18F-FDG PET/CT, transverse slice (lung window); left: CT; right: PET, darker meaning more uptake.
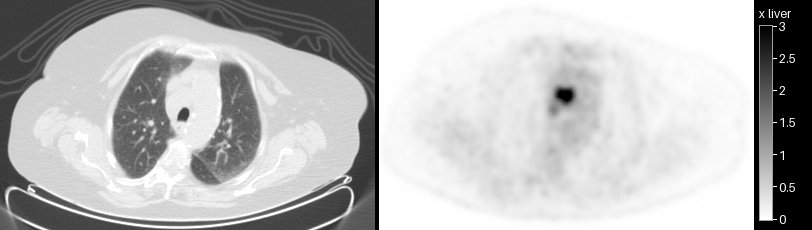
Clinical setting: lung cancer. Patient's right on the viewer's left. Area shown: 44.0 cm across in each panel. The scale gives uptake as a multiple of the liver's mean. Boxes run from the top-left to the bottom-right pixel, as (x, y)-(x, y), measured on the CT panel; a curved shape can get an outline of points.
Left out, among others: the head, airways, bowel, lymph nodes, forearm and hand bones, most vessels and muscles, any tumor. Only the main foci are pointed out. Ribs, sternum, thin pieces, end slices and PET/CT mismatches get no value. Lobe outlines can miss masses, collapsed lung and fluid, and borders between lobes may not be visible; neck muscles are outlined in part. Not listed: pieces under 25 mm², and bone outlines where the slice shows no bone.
The slice passes through the chest.
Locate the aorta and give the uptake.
At (186, 71)-(217, 147); about 0.7 x liver.
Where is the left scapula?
Outline (284, 148) (291, 149) (292, 151) (290, 153) (283, 154) (277, 166) (272, 171) (261, 176) (254, 182) (254, 190) (250, 192) (242, 192) (239, 194) (235, 194) (234, 192) (236, 190) (243, 188) (257, 177) (270, 171) (278, 162) (280, 151).
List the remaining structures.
Sternum: (179, 46)-(214, 59)
Lower lobe of the left lung: (191, 157)-(222, 185)
Right scapula: outline (77, 132) (87, 134) (86, 157) (88, 160) (100, 167) (119, 190) (110, 189) (106, 184) (105, 175) (98, 168) (83, 160) (85, 142) (75, 137)
Upper lobe of the left lung: (192, 62)-(260, 181); about 0.3 x liver
Right paraspinal muscles: (144, 183)-(164, 197)
Vertebrae (parts of three levels): (174, 141)-(186, 152) and (163, 145)-(186, 168) and (145, 170)-(165, 186) and (163, 175)-(181, 198); about 0.7 x liver
Right ribs: (128, 41)-(161, 77) and (108, 120)-(111, 135) and (108, 153)-(115, 167) and outline (156, 166) (156, 171) (147, 180) (139, 184) (125, 184) (115, 179) (117, 176) (129, 180) (143, 179)
Left paraspinal muscles: (173, 181)-(193, 197)
Left ribs: (234, 55)-(256, 95) and (258, 141)-(263, 155) and (229, 171)-(249, 184)
Upper lobe of the right lung: (111, 51)-(192, 178); about 0.3 x liver
A focus of increased uptake lies in the chest, near the midline, next to the aorta, at (175, 86)-(194, 105); peak above the display maximum of 3 x liver. There is a focus of increased uptake in the chest, near the midline (up to 1.5 x liver), at (172, 106)-(177, 112).